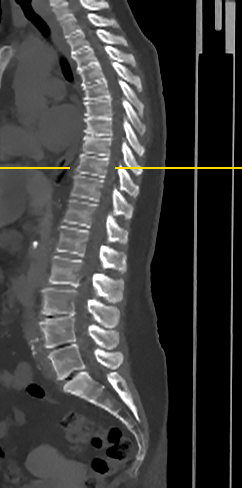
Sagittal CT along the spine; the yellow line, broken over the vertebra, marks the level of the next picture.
The line runs through the body of T10.
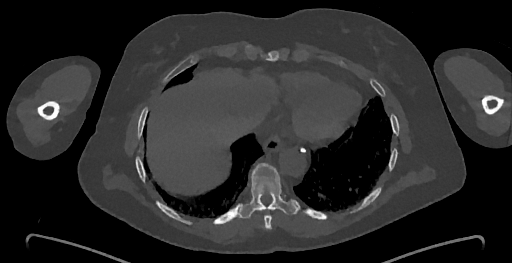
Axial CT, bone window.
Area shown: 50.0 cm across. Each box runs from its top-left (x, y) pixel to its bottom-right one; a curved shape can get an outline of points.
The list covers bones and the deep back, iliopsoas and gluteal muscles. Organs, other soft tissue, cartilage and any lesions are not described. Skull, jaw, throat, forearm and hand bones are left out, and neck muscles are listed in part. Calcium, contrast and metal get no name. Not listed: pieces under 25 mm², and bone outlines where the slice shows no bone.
On this slice:
- Part of T9: (263, 215) to (271, 228)
- T10 vertebra: (240, 164) to (296, 217)
- Left 5th rib: (338, 61) to (347, 68)
- Left 6th rib: (371, 81) to (385, 97)
- Left 7th rib: (391, 115) to (399, 137)
- Left 8th rib: (389, 149) to (396, 172)
- Left 9th rib: (349, 189) to (379, 212)
- Left 10th rib: (288, 199) to (328, 219)
- Right 6th rib: (161, 56) to (196, 83)
- Right 7th rib: (138, 109) to (146, 140)
- Right 8th rib: (137, 158) to (145, 183)
- Right 9th rib: (157, 203) to (193, 225)
- Right 10th rib: (212, 198) to (248, 224)
- Sternum: (261, 51) to (282, 60)
- Left humerus: (482, 94) to (506, 114)
- Right humerus: (37, 100) to (59, 120)
- Left deep back muscles: (272, 212) to (323, 234)
- Right deep back muscles: (215, 213) to (262, 238)